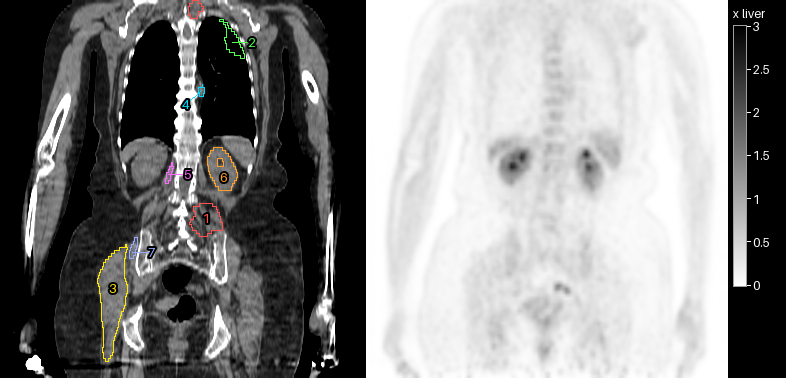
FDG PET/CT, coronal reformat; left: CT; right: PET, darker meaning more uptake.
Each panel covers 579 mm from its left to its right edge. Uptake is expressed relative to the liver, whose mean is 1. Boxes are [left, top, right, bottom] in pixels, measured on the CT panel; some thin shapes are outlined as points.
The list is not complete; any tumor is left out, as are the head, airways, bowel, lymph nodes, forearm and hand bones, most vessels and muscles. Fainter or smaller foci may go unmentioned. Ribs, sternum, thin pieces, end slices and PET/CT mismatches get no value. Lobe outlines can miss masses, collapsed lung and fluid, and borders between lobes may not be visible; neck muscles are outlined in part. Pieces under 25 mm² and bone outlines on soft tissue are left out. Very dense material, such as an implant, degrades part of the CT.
The plane lies in the back part of the trunk.
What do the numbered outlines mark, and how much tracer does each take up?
1: left paraspinal muscles, about 0.3 x liver
2: upper lobe of the left lung
3: right gluteus maximus, about 0.4 x liver
4: aorta
5: right psoas muscle
6: left kidney, about 1.3 x liver
7: right gluteus medius
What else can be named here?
Right kidney: [131, 147, 167, 183]; about 1.5 x liver
Liver: [122, 137, 154, 161]; here 0.9 times the whole liver's mean
Lower lobe of the left lung: [198, 19, 254, 140]; about 0.3 x liver
Lower lobe of the right lung: [121, 47, 178, 146]; about 0.2 x liver
Upper lobe of the right lung: [131, 22, 177, 68]; about 0.2 x liver
Spleen: [222, 137, 252, 165]; about 0.8 x liver
Right paraspinal muscles: [141, 203, 173, 240] and [166, 3, 181, 21]; about 0.3 x liver
Left gluteus maximus: [236, 266, 264, 371]; about 0.2 x liver
Left gluteus medius: [226, 237, 244, 277]; about 0.3 x liver
Left psoas muscle: [199, 169, 204, 183]
Left iliac bone: [211, 231, 226, 283]; about 0.6 x liver
Left pelvic bone: [205, 306, 230, 358]; about 0.4 x liver
Right iliac bone: [136, 228, 151, 274]; about 0.6 x liver
Right ischium: [122, 306, 143, 349]; about 0.6 x liver
Sacrum: [150, 247, 212, 277] and [188, 241, 196, 249] and [169, 241, 177, 249]; about 0.5 x liver
Left humerus: [303, 72, 318, 102]; about 0.2 x liver
Right humerus: outline 65,94 69,94 69,105 51,156 53,168 50,171 49,168 40,168 37,158 38,147 47,133 51,119; about 0.2 x liver
Left scapula: [241, 9, 258, 33] and [218, 0, 235, 8]
Right scapula: outline 133,0 157,0 157,2 144,2 143,5 136,5 130,12 130,15 127,16 127,30 125,36 121,36 119,28 125,27 126,16 128,15 129,9 132,9 134,5
Vertebrae (parts of 16 levels): [184, 6, 186, 15] and [199, 12, 203, 18] and [168, 16, 171, 18] and [178, 16, 192, 24] and [190, 22, 194, 40] and [178, 25, 185, 43] and [179, 41, 196, 55] and [180, 56, 195, 68] and [181, 69, 195, 80] and [179, 81, 194, 93] and [178, 94, 195, 108] and [177, 109, 197, 124] and [177, 125, 199, 136] and [174, 141, 199, 155] and [177, 156, 197, 174] and [174, 175, 178, 186] and [190, 178, 195, 190] and [169, 191, 175, 202] and [192, 194, 197, 202] and [188, 197, 190, 202] and [172, 200, 187, 215] and [178, 216, 184, 227] and [179, 228, 187, 236]; about 0.7 x liver
Right ribs: [172, 25, 178, 30] and [136, 34, 141, 43] and [129, 50, 133, 58] and [125, 66, 129, 74] and [124, 78, 127, 86] and [122, 94, 124, 102] and [119, 112, 121, 121] and [118, 137, 120, 146] and [122, 162, 124, 171]
Left ribs: [196, 22, 199, 30] and [232, 25, 237, 30] and [240, 37, 244, 46] and [246, 53, 250, 65] and [249, 72, 252, 80] and [251, 87, 253, 99] and [254, 109, 255, 118] and [254, 137, 257, 146] and [248, 166, 251, 174]
Increased uptake in or close to the left kidney lies at [218, 150, 222, 155] and [221, 166, 223, 168]; highest among them: up to 2.5 x liver. Increased uptake in or close to the right kidney lies at [144, 162, 150, 168] and [153, 153, 158, 161]; highest among them: up to 2.6 x liver.